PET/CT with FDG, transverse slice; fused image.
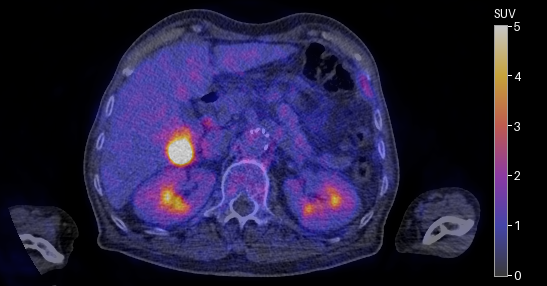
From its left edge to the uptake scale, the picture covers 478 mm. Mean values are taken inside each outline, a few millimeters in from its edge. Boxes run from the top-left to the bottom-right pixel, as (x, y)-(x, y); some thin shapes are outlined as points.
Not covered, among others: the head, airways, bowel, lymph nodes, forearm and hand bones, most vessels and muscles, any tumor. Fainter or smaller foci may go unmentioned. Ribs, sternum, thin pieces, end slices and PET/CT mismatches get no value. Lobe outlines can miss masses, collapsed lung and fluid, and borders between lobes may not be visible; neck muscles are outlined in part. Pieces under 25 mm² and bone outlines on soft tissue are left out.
Abdomen.
On this slice:
Left kidney: (284, 173)-(360, 230); SUVmean about 1.8
Right kidney: (133, 168)-(214, 224); SUVmean about 2.0
Liver: outline (189, 36) (202, 37) (209, 42) (210, 65) (215, 61) (213, 47) (218, 44) (286, 44) (295, 50) (288, 56) (242, 72) (215, 73) (209, 90) (202, 96) (184, 101) (180, 110) (183, 124) (200, 130) (194, 155) (186, 137) (174, 139) (167, 146) (167, 154) (175, 164) (155, 170) (135, 187) (123, 206) (113, 207) (102, 186) (101, 156) (119, 91) (149, 54); SUVmean about 1.1
Pancreas: (273, 104)-(312, 160) and (215, 93)-(249, 124); SUVmean about 1.1
Stomach: (286, 88)-(309, 110) and (318, 113)-(334, 133)
Aorta: (239, 128)-(268, 156); SUVmean about 1.2
Inferior vena cava: (201, 130)-(231, 156); SUVmean about 1.2
Left deep back muscles: (247, 225)-(312, 261); SUVmean about 0.4
Right deep back muscles: (161, 224)-(234, 257); SUVmean about 0.5
Left humerus: (422, 216)-(473, 245); SUVmean about 0.2
Right humerus: (20, 234)-(63, 263); SUVmean about 0.3
Vertebra: (204, 161)-(278, 226); SUVmean about 1.2
Right ribs: (106, 97)-(113, 115) and (96, 133)-(104, 149) and (95, 176)-(101, 194) and (113, 218)-(125, 229) and (147, 229)-(166, 234)
Left ribs: (374, 111)-(381, 128) and (378, 141)-(384, 157) and (381, 177)-(386, 194) and (360, 213)-(371, 226)
Increased uptake in or close to the right kidney lies at (164, 192)-(170, 201) and (174, 198)-(180, 206); highest among them: peak SUV 4.9 in this picture.
There is increased uptake at (168, 137)-(192, 164) (peak over SUV 5, where the scale ends).